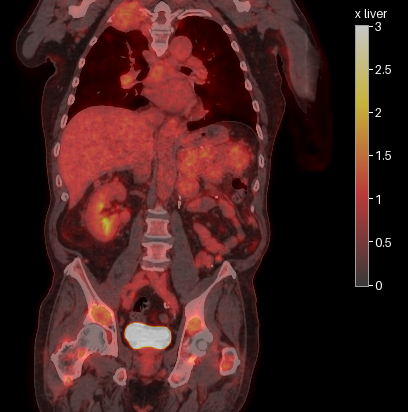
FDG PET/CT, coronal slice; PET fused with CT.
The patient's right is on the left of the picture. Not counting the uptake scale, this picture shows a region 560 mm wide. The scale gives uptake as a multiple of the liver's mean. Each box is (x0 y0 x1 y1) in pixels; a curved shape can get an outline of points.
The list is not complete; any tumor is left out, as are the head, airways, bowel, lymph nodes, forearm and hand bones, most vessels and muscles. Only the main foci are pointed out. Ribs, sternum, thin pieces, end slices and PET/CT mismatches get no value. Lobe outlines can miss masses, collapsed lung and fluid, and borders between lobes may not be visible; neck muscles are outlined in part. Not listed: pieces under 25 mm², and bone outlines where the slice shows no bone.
The plane lies in the middle of the trunk.
[{"structure": "urinary bladder", "location": "(126 327 167 341)", "uptake": "peak over 3 x liver, where the scale ends"}, {"structure": "right kidney", "location": "(85 183 125 241)", "uptake": "mean uptake 1.1 times the liver's"}, {"structure": "liver", "location": "(59 107 154 209)", "uptake": "mean uptake on this slice 1.0 times the whole liver's mean"}, {"structure": "left lower lobe", "location": "(187 88 254 131)", "uptake": "mean uptake 0.3 times the liver's"}, {"structure": "right lower lobe", "location": "(68 78 147 121) and (138 65 146 69) and (118 73 125 77)", "uptake": "mean uptake 0.4 times the liver's"}, {"structure": "right middle lobe", "location": "(96 75 118 84)"}, {"structure": "left upper lobe", "location": "(176 18 250 103)", "uptake": "mean uptake 0.4 times the liver's"}, {"structure": "right upper lobe", "location": "(80 28 147 77)", "uptake": "mean uptake 0.4 times the liver's"}, {"structure": "pancreas", "location": "(180 160 194 171)"}, {"structure": "spleen", "location": "(251 157 253 160)"}, {"structure": "stomach", "location": "(178 126 227 149)", "uptake": "mean uptake 0.7 times the liver's"}, {"structure": "myocardium", "location": "(192 110 202 118)"}, {"structure": "left atrium", "location": "(152 81 189 109)", "uptake": "mean uptake 0.9 times the liver's"}, {"structure": "aorta", "location": "(156 119 177 198) and (169 38 191 61)", "uptake": "mean uptake 0.8 times the liver's"}, {"structure": "left common iliac artery", "location": "(163 273 167 281)"}, {"structure": "right iliac artery", "location": "(121 283 131 298)"}, {"structure": "left iliac vein", "location": "outline 151,271 155,271 161,279 165,280 166,288 177,299 176,310 173,310 166,299 158,294 152,285 148,275", "uptake": "mean uptake 0.9 times the liver's"}, {"structure": "right iliac vein", "location": "(132 271 146 289) and (122 295 130 308)", "uptake": "mean uptake 0.9 times the liver's"}, {"structure": "inferior vena cava", "location": "(139 110 162 141) and (133 148 149 182)", "uptake": "mean uptake 0.8 times the liver's"}, {"structure": "pulmonary artery", "location": "(186 57 198 65)", "uptake": "mean uptake 0.9 times the liver's"}, {"structure": "left deep back muscles", "location": "(167 0 180 6)", "uptake": "mean uptake 0.5 times the liver's"}, {"structure": "right deep back muscles", "location": "(141 0 156 8)", "uptake": "mean uptake 0.5 times the liver's"}, {"structure": "left gluteus maximus", "location": "(206 386 232 411)", "uptake": "mean uptake 0.2 times the liver's"}, {"structure": "left gluteus medius", "location": "(216 277 240 344)", "uptake": "mean uptake 0.2 times the liver's"}, {"structure": "right gluteus medius", "location": "(50 286 72 342)", "uptake": "mean uptake 0.3 times the liver's"}, {"structure": "left gluteus minimus", "location": "(204 292 221 342)", "uptake": "mean uptake 0.3 times the liver's"}, {"structure": "right gluteus minimus", "location": "(65 280 86 336)", "uptake": "mean uptake 0.3 times the liver's"}, {"structure": "left iliopsoas", "location": "(170 216 216 304)", "uptake": "mean uptake 0.2 times the liver's"}, {"structure": "right iliopsoas", "location": "outline 137,220 139,223 139,247 136,267 120,293 117,304 111,307 97,294 89,281 87,273 89,271 98,282 104,283 107,281 113,265 128,245 132,224", "uptake": "mean uptake 0.3 times the liver's"}, {"structure": "left ilium, acetabulum and ischium", "location": "outline 225,261 229,262 235,271 235,278 230,275 216,282 211,291 208,292 204,302 204,323 209,332 212,333 212,341 206,343 205,352 195,359 192,368 189,369 189,376 186,382 183,385 170,386 167,378 178,358 180,339 184,332 186,320 185,308 189,302 193,301 212,285", "uptake": "mean uptake 0.7 times the liver's"}, {"structure": "right ilium and acetabulum", "location": "outline 74,258 79,258 90,285 102,303 111,309 116,327 117,355 102,352 107,348 107,336 100,329 85,327 84,320 89,311 85,293 76,278 64,273 67,265", "uptake": "mean uptake 0.8 times the liver's"}, {"structure": "right ischium", "location": "(114 367 126 385)", "uptake": "mean uptake 0.6 times the liver's"}, {"structure": "left femur", "location": "(220 347 239 374) and (197 340 208 354)", "uptake": "mean uptake 0.8 times the liver's"}, {"structure": "right femur", "location": "(51 324 107 383)", "uptake": "mean uptake 0.5 times the liver's"}, {"structure": "left scapula", "location": "(232 0 249 12)", "uptake": "mean uptake 0.4 times the liver's"}, {"structure": "right scapula", "location": "(68 0 95 18)", "uptake": "mean uptake 0.5 times the liver's"}, {"structure": "vertebrae (parts of 8 levels)", "location": "(154 1 171 12) and outline 141,9 148,10 150,13 157,13 155,18 157,23 166,22 166,13 175,13 178,10 180,12 171,19 169,22 170,28 167,30 166,28 151,28 154,22 and (151 31 169 47) and (153 47 164 56) and (155 207 161 213) and (145 218 170 237) and (145 242 171 261) and (155 268 160 269)", "uptake": "mean uptake 0.6 times the liver's"}, {"structure": "right ribs", "location": "(108 16 113 21) and (90 37 96 44) and (79 59 84 68) and (73 78 78 87) and (68 95 73 105) and (61 114 66 127) and (54 144 59 156) and (56 176 60 187) and (61 192 67 200)"}, {"structure": "left ribs", "location": "(179 9 211 18) and (223 25 230 33) and (232 41 238 52) and (241 62 246 71) and (245 81 251 90) and (253 101 258 110) and (256 125 262 138) and (259 155 263 166) and (254 180 258 191) and (251 207 253 212)"}]
Increased uptake in or close to the right kidney lies at (103 218 107 228); peak uptake 2.3 times the liver's mean. The bladder's area of uptake on PET is larger than its outline on the CT.
A focus of increased uptake lies in the chest, right of the midline, at (123 76 129 84); peak uptake 1.4 times the liver's mean.